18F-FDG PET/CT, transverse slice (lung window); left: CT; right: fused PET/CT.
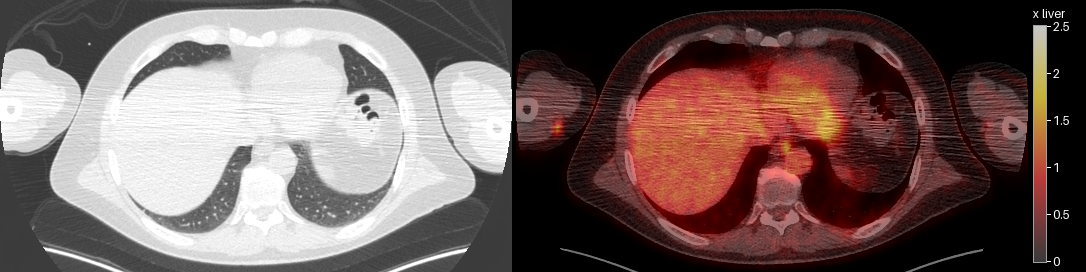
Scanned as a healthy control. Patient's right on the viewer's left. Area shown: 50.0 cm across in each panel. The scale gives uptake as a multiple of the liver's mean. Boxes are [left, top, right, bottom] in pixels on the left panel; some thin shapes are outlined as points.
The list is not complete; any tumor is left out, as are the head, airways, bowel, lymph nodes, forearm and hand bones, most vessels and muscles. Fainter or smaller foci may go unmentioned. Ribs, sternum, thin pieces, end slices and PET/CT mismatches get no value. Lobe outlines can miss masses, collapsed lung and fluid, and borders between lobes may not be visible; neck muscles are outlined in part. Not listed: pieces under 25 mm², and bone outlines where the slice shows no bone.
Level of the lung bases and upper abdomen.
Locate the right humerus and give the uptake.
At [0, 98, 22, 121]; mean uptake 0.2 times the liver's.
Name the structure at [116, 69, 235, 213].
Liver, here 1.1 times the whole liver's mean.
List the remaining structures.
Left humerus: [485, 116, 509, 139]; mean uptake 0.3 times the liver's
Sternum: [244, 37, 264, 46]
Left lower lobe: [287, 143, 397, 227] and [348, 79, 364, 93]; mean uptake 0.3 times the liver's
Vertebrae (parts of two levels): [246, 169, 282, 182] and [271, 210, 280, 217] and [244, 217, 282, 233]
Left ribs: [361, 46, 385, 68] and [400, 98, 408, 123] and [394, 157, 404, 189] and [280, 202, 301, 222] and [337, 218, 373, 237]
Right middle lobe: outline 184,40 204,45 228,45 235,62 203,68 163,68 147,76 124,96 140,69 173,43; mean uptake 0.2 times the liver's
Right ribs: [131, 49, 154, 72] and [111, 100, 119, 122] and [109, 152, 120, 183] and [233, 203, 244, 222] and outline 143,220 151,221 181,237 190,238 191,243 180,245 164,239 152,231
Left deep back muscles: [271, 224, 320, 248]; mean uptake 0.4 times the liver's
Aorta: [270, 149, 295, 174]; mean uptake 1.0 times the liver's
Right deep back muscles: [214, 227, 262, 249]; mean uptake 0.4 times the liver's
Right ventricle: [248, 53, 319, 117]; mean uptake 1.0 times the liver's
Right atrium: [248, 110, 263, 123]
Right lower lobe: outline 238,146 251,146 251,159 241,169 231,213 212,230 205,233 170,230 147,216 133,201 156,214 175,215 189,211 213,190 227,160; mean uptake 0.4 times the liver's
Left upper lobe: [339, 43, 393, 96]; mean uptake 0.1 times the liver's
Left ventricle: [314, 75, 331, 99]
Myocardium: [278, 63, 342, 136]; mean uptake 1.2 times the liver's
Inferior vena cava: [230, 125, 255, 145]; mean uptake 1.1 times the liver's